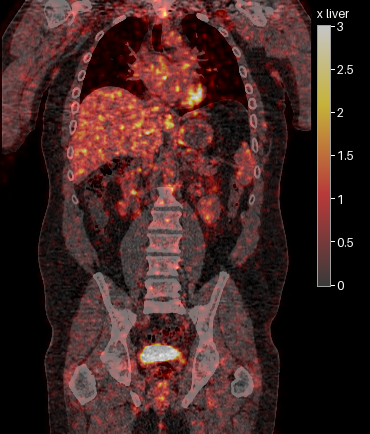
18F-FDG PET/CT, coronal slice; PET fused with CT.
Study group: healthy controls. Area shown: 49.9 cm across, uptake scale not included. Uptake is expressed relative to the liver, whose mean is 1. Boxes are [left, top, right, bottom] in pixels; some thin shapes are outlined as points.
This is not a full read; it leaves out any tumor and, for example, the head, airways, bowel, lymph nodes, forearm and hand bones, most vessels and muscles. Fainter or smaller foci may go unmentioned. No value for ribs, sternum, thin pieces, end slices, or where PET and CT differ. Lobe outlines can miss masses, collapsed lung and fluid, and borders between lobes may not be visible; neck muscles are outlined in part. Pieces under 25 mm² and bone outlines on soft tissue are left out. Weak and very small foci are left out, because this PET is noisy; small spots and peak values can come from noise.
The plane lies in the middle of the trunk.
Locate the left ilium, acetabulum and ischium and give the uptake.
Outline 222,271 229,274 229,276 220,295 212,321 212,341 217,350 218,363 203,386 200,386 196,391 187,407 181,407 183,394 187,393 191,388 192,364 200,341 196,329 197,314 200,306 208,304 211,300 214,287; mean uptake 0.3 times the liver's.
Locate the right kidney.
At [119, 201, 128, 215].
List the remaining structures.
Right middle lobe: [82, 67, 139, 90]; mean uptake 0.3 times the liver's
Vertebrae (parts of 7 levels): [146, 0, 172, 8] and [155, 9, 167, 15] and [154, 188, 181, 207] and [148, 211, 181, 229] and [147, 233, 181, 251] and [146, 257, 179, 275] and [144, 279, 179, 297]; mean uptake 0.4 times the liver's
Left gluteus medius: [219, 280, 252, 364]; mean uptake 0.2 times the liver's
Stomach: [175, 120, 212, 149]; mean uptake 0.5 times the liver's
Left iliopsoas: [196, 282, 213, 300]; mean uptake 0.2 times the liver's
Left humerus: [263, 6, 272, 17]
Right femur: [69, 364, 95, 405] and [104, 362, 111, 370]; mean uptake 0.1 times the liver's
Left adrenal gland: [180, 160, 191, 172]
Pulmonary artery: [143, 56, 166, 65] and [174, 48, 187, 61]; mean uptake 0.7 times the liver's
Right iliopsoas: [105, 211, 148, 307]; mean uptake 0.1 times the liver's
Left atrium: [147, 66, 189, 97]; mean uptake 0.9 times the liver's
Left gluteus minimus: outline 216,331 231,356 231,364 225,363 223,355 216,344
Left femur: [231, 367, 252, 396]; mean uptake 0.1 times the liver's
Right lower lobe: [121, 84, 142, 96] and [80, 88, 99, 102]
Left psoas: [181, 205, 203, 285]; mean uptake 0.2 times the liver's
Pancreas: [192, 157, 217, 176] and [185, 151, 193, 154]; mean uptake 0.6 times the liver's
Right gluteus minimus: outline 104,314 109,320 109,338 95,360 84,364 83,362 89,357 97,344; mean uptake 0.2 times the liver's
Left ribs: [197, 13, 207, 21] and [218, 28, 227, 36] and [232, 48, 239, 56] and [239, 66, 246, 75] and [244, 85, 251, 93] and [249, 98, 255, 107] and [250, 114, 256, 128] and [252, 139, 257, 151] and [254, 166, 259, 178] and [249, 195, 254, 204] and [241, 213, 243, 216]
Left scapula: [235, 0, 266, 25]; mean uptake 0.3 times the liver's
Inferior vena cava: [144, 98, 163, 119] and [141, 145, 153, 173]; mean uptake 1.0 times the liver's
Left upper lobe: [182, 16, 245, 100]; mean uptake 0.3 times the liver's
Liver: [73, 88, 162, 184]; mean uptake on this slice 1.0 times the whole liver's mean
Right scapula: [68, 0, 90, 24]; mean uptake 0.5 times the liver's
Right humerus: [44, 0, 70, 28]; mean uptake 0.2 times the liver's
Left lower lobe: outline 207,98 237,98 237,99 240,101 246,101 246,105 247,106 247,109 246,109 246,108 244,106 243,106 243,104 242,103 240,103 239,102 238,102 238,101 237,100 234,100 233,99 222,99 221,100 219,100 218,101 218,102 215,102 214,103 210,103 209,104 209,105 207,105 206,106 203,106 202,107 200,107 199,108 199,109 196,109 195,110 190,110 189,111 189,112 188,112 187,113 185,113 184,114 184,115 182,115 181,116 180,116 180,111 188,111 189,110 193,110 194,109 194,108 195,108 196,107 199,107 201,105 201,104 202,104 204,102 204,101 205,101 207,99
Left gluteus maximus: [235, 413, 249, 433]; mean uptake 0.2 times the liver's
Left kidney: [197, 195, 220, 223]
Right ilium and acetabulum: [93, 273, 130, 385]; mean uptake 0.3 times the liver's
Right ribs: [112, 16, 125, 24] and [96, 31, 103, 40] and [83, 53, 90, 62] and [77, 70, 84, 80] and [72, 88, 79, 97] and [71, 103, 78, 113] and [69, 120, 75, 132] and [66, 147, 72, 159] and [68, 170, 72, 179] and [72, 195, 76, 203]
Myocardium: [181, 85, 203, 105]; mean uptake 2.3 times the liver's
Aorta: [161, 148, 174, 185] and [165, 37, 181, 47]; mean uptake 0.8 times the liver's
Right upper lobe: [88, 19, 146, 69]; mean uptake 0.2 times the liver's
Right inferior pubic (ischiopubic) ramus and ischium: [130, 391, 140, 407]
Portal and splenic vein: [184, 157, 192, 162]
Right gluteus medius: [69, 280, 99, 366]; mean uptake 0.3 times the liver's
Spleen: [234, 144, 252, 185]; mean uptake 0.7 times the liver's
Sacrum: [143, 298, 184, 313] and [190, 306, 196, 320] and [129, 314, 134, 320]; mean uptake 0.3 times the liver's
Further areas of uptake in the abdomen or pelvis: [140, 345, 179, 363] and [132, 191, 135, 193]; highest among them: peak above 3 times the liver's mean, the top of the scale.